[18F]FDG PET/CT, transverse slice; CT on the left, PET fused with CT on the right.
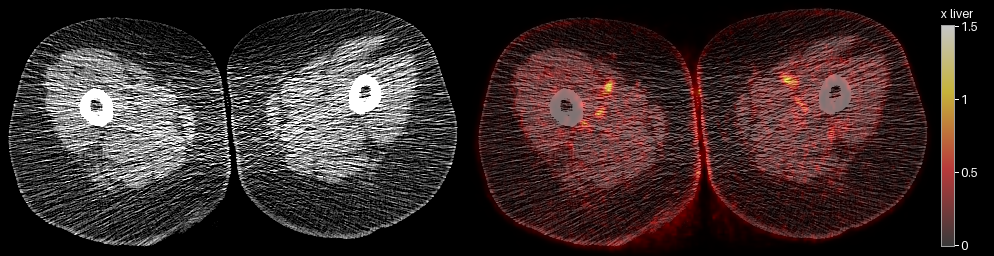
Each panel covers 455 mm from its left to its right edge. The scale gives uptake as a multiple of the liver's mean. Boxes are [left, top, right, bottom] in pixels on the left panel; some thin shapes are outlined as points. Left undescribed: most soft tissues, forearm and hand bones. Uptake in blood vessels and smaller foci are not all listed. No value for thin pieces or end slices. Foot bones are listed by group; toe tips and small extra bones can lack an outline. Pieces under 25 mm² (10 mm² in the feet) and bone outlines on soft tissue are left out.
The slice passes through the thighs.
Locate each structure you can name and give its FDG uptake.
| Structure | Location | Uptake |
|---|---|---|
| left femur | [348, 74, 381, 114] | mean uptake 0.1 times the liver's |
| right femur | [79, 88, 113, 126] | mean uptake 0.1 times the liver's |